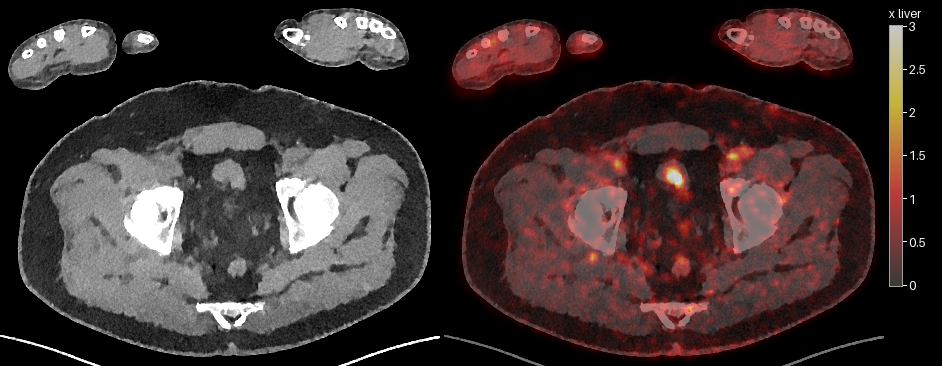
[18F]FDG PET/CT, transverse slice; CT on the left, PET fused with CT on the right.
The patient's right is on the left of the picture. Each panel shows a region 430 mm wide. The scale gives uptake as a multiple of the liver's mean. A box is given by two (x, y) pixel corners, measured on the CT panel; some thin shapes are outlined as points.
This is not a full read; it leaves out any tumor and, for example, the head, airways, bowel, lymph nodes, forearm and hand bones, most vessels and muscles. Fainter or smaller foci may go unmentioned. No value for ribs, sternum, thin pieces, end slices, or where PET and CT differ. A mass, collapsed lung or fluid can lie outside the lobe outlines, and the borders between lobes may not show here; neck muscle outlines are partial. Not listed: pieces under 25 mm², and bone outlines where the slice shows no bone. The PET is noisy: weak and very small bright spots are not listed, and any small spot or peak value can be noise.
The slice passes through the pelvis.
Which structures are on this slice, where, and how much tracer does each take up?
The left external iliac or femoral artery is at (296, 146)-(309, 157). Right external iliac or femoral artery: (155, 152)-(166, 160). Left external iliac or femoral vein at (281, 151)-(295, 171). Right external iliac or femoral vein at (165, 157)-(181, 176). The left gluteus maximus is at outline (382, 254) (391, 258) (391, 268) (386, 279) (375, 287) (312, 311) (294, 322) (278, 327) (259, 325) (258, 320) (268, 306) (302, 281) (352, 271), mean uptake 0.3 times the liver's. The right gluteus maximus is at (64, 255)-(198, 333), mean uptake 0.3 times the liver's. Left gluteus medius, (335, 189)-(395, 265), mean uptake 0.4 times the liver's. The right gluteus medius is at (56, 186)-(123, 273), mean uptake 0.3 times the liver's. Left gluteus minimus outline (359, 178) (364, 180) (360, 219) (348, 236) (325, 250) (347, 216) (352, 187): mean uptake 0.2 times the liver's. Right gluteus minimus outline (107, 204) (114, 206) (124, 230) (144, 247) (143, 250) (128, 248) (108, 233) (99, 220) (99, 214): mean uptake 0.3 times the liver's. Left iliopsoas, (295, 147)-(348, 179), mean uptake 0.3 times the liver's. Right iliopsoas (116, 154)-(171, 185): mean uptake 0.4 times the liver's. Left ilium and acetabulum, (276, 177)-(331, 251), mean uptake 0.4 times the liver's. The right ilium and acetabulum are at (125, 186)-(182, 255), mean uptake 0.3 times the liver's. Sacrum, (196, 303)-(262, 328), mean uptake 0.7 times the liver's. Left femur, (296, 183)-(339, 228), mean uptake 0.3 times the liver's. Right femur (128, 197)-(159, 227): mean uptake 0.1 times the liver's.
There is also increased uptake at (223, 169)-(237, 185) (peak above 3 times the liver's mean, the top of the scale).